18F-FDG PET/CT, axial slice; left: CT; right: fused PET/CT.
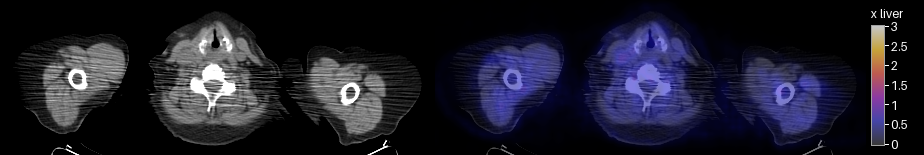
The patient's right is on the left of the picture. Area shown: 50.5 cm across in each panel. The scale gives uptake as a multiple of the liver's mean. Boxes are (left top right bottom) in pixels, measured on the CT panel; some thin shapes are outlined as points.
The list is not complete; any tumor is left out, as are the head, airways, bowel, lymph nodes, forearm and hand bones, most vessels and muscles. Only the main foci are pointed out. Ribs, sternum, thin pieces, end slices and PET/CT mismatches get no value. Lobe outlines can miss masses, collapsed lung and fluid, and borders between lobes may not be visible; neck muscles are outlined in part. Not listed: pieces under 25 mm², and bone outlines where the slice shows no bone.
Level of the middle cervical spine.
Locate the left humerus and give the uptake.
At (341 83 359 104); mean uptake 0.6 times the liver's.
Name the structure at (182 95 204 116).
Right deep back muscles (part), mean uptake 0.4 times the liver's.
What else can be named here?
Right humerus: (68 69 86 89); mean uptake 0.5 times the liver's
Left deep back muscles (part): (217 97 237 118); mean uptake 0.5 times the liver's
Cervical vertebrae (parts of two levels): (204 64 222 76) and outline 203,72 211,77 223,73 223,79 233,83 235,89 229,94 218,96 214,105 209,107 207,97 191,89 191,80 196,78 202,81